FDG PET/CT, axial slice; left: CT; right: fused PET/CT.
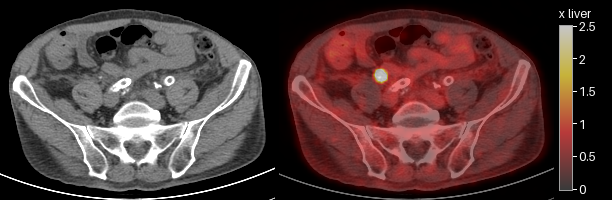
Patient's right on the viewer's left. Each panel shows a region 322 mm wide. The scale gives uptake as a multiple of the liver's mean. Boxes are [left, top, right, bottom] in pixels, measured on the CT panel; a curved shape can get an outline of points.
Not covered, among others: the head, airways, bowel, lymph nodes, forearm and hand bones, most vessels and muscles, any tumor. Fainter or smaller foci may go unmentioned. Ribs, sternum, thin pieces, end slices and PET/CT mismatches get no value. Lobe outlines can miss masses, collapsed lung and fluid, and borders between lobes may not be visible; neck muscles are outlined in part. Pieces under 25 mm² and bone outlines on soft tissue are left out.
Pelvis.
| Structure | Location | Uptake |
|---|---|---|
| left iliac artery | [162, 77, 174, 85] | - |
| right iliac artery | [112, 78, 130, 90] | - |
| left iliac vein | [140, 89, 164, 108] | mean uptake 0.8 times the liver's |
| right iliac vein | [103, 90, 117, 107] | - |
| left deep back muscles | [141, 162, 166, 180] | mean uptake 0.5 times the liver's |
| right deep back muscles | [109, 160, 133, 180] | mean uptake 0.6 times the liver's |
| left gluteus maximus | [194, 139, 239, 170] | mean uptake 0.4 times the liver's |
| right gluteus maximus | [51, 152, 83, 174] | - |
| left gluteus medius | outline 251,83 256,86 257,98 245,122 209,150 198,151 199,141 208,123 233,108 | mean uptake 0.4 times the liver's |
| right gluteus medius | outline 20,101 64,129 78,145 79,156 65,153 36,133 21,112 18,106 | mean uptake 0.5 times the liver's |
| left psoas | [166, 77, 196, 109] | mean uptake 0.4 times the liver's |
| left iliacus | outline 230,74 233,74 233,81 228,95 201,115 189,117 188,112 | mean uptake 0.4 times the liver's |
| right psoas | [74, 79, 102, 109] | mean uptake 0.4 times the liver's |
| right iliacus | outline 38,88 51,100 70,104 87,119 86,122 73,121 47,106 38,96 | mean uptake 0.5 times the liver's |
| left ilium | outline 241,60 249,62 250,68 240,93 226,107 205,121 193,149 194,160 182,174 173,177 169,168 170,158 187,125 208,115 226,99 233,87 | mean uptake 0.5 times the liver's |
| right ilium | outline 21,75 47,108 71,124 86,128 93,145 105,158 107,168 104,179 89,173 83,151 66,125 14,90 13,82 | mean uptake 0.6 times the liver's |
| sacrum | [87, 123, 186, 164] | mean uptake 0.6 times the liver's |
| vertebra | [113, 102, 159, 122] | mean uptake 0.5 times the liver's |
There is also increased uptake at [96, 69, 107, 81] (peak over 2.5 x liver, where the scale ends), outside the named organs.